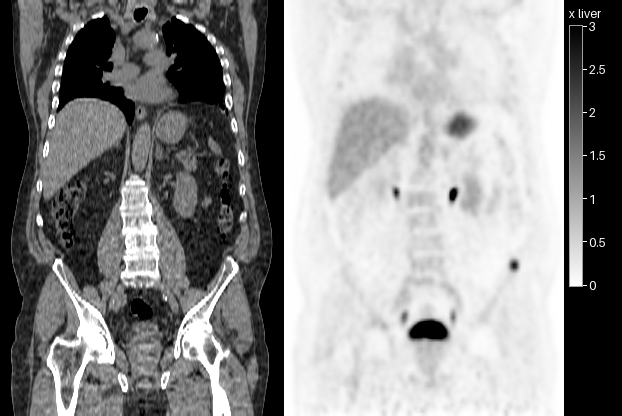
FDG PET/CT, coronal view; CT on the left, PET in inverted gray scale on the right.
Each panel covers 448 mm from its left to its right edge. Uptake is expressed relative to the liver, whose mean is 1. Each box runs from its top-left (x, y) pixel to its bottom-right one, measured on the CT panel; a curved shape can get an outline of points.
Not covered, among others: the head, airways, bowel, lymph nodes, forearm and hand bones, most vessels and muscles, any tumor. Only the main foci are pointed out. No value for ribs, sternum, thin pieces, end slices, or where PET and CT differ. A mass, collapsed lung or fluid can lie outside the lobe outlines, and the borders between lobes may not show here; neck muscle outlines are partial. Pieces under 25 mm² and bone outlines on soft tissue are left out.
The plane lies in the middle of the trunk.
The left adrenal is at (156, 147) to (165, 159). Right adrenal at (109, 141) to (119, 149). The bladder is at (134, 325) to (156, 334), peak above the display maximum of 3 x liver. The left kidney is at (173, 172) to (196, 215), about 0.9 x liver. Liver (43, 97) to (125, 199): mean uptake on this slice 1.0 times the whole liver's mean. Lower lobe of the left lung at (180, 94) to (194, 102) and (218, 103) to (224, 108). Lower lobe of the right lung outline (78, 84) (91, 84) (92, 88) (100, 88) (101, 91) (103, 88) (121, 88) (122, 96) (134, 103) (134, 112) (132, 113) (130, 124) (125, 113) (115, 102) (110, 102) (109, 99) (100, 99) (99, 96) (75, 96) (74, 99) (69, 99) (59, 108) (62, 91) (65, 91) (66, 88) (77, 88): about 0.4 x liver. The middle lobe of the right lung is at (62, 75) to (110, 90). The upper lobe of the left lung is at (163, 19) to (223, 102), about 0.2 x liver. The upper lobe of the right lung is at (62, 16) to (114, 80), about 0.2 x liver. Pancreas (180, 153) to (196, 171): about 0.5 x liver. Spleen: (208, 138) to (220, 152). Stomach with its contents (156, 113) to (187, 143): about 1.6 x liver. Left lobe of the thyroid at (147, 9) to (154, 21). Right lobe of the thyroid at (125, 0) to (132, 18). The left atrium is at (127, 75) to (167, 102), about 0.8 x liver. The aorta is at (132, 122) to (151, 171) and (133, 31) to (157, 46), about 0.8 x liver. Right iliac artery: (109, 294) to (116, 309). Left iliac vein at outline (154, 282) (164, 282) (176, 300) (177, 312) (172, 312) (168, 297) (159, 287) (155, 287). Right iliac vein at (114, 285) to (123, 312). Portal or splenic vein at (176, 150) to (185, 159). Pulmonary artery (112, 66) to (138, 80) and (145, 53) to (163, 68): about 0.7 x liver. Left gluteus medius, (224, 275) to (249, 334), about 0.2 x liver. Right gluteus medius (35, 272) to (63, 349): about 0.3 x liver. Left gluteus minimus (212, 294) to (226, 337): about 0.3 x liver. The right gluteus minimus is at (61, 291) to (77, 337), about 0.3 x liver. Left iliopsoas muscle outline (151, 197) (154, 197) (162, 215) (171, 225) (173, 234) (176, 235) (180, 244) (188, 290) (194, 291) (195, 288) (205, 288) (212, 281) (215, 272) (221, 269) (219, 281) (214, 290) (211, 290) (204, 299) (196, 302) (191, 309) (183, 309) (180, 297) (171, 290) (165, 281) (162, 250) (158, 237) (159, 225) (154, 218) (154, 206) (152, 205): about 0.2 x liver. Right iliopsoas muscle, outline (116, 203) (121, 238) (120, 262) (112, 293) (105, 300) (103, 309) (95, 309) (90, 302) (87, 302) (86, 299) (83, 299) (73, 290) (68, 275) (69, 272) (72, 275) (73, 281) (80, 291) (83, 291) (84, 288) (93, 288) (94, 291) (100, 290) (102, 281) (98, 265) (100, 241), about 0.2 x liver. The left iliac bone and acetabulum are at outline (227, 256) (231, 256) (237, 268) (235, 274) (232, 275) (230, 281) (227, 282) (215, 300) (214, 306) (209, 313) (208, 321) (211, 325) (211, 331) (193, 331) (187, 340) (179, 344) (181, 352) (176, 359) (174, 347) (180, 325) (187, 313) (215, 290) (220, 281) (224, 263) (227, 262), about 0.3 x liver away from the focus. Left ischiopubic ramus and ischium at (161, 372) to (169, 387). The right iliac bone and acetabulum are at outline (55, 260) (61, 260) (66, 281) (74, 293) (81, 297) (82, 300) (85, 300) (86, 303) (89, 303) (90, 307) (94, 307) (105, 322) (113, 347) (113, 362) (100, 362) (105, 349) (100, 340) (97, 340) (96, 337) (79, 337) (77, 334) (81, 322) (75, 303) (54, 271), about 0.5 x liver. Right ischiopubic ramus and ischium: (118, 372) to (127, 390). Left femur, (183, 328) to (230, 415), about 0.1 x liver. Right femur, (47, 332) to (105, 415), about 0.3 x liver. The vertebrae (parts of five levels) are at (126, 175) to (143, 184) and (120, 188) to (151, 209) and (122, 210) to (154, 230) and (125, 231) to (158, 252) and (122, 253) to (158, 277), about 0.6 x liver. The right ribs are at (92, 13) to (102, 18) and (73, 22) to (83, 30) and (66, 38) to (72, 43) and (59, 53) to (65, 58) and (55, 66) to (61, 74) and (52, 81) to (58, 93) and (52, 97) to (58, 108) and (48, 116) to (53, 127) and (43, 144) to (47, 155) and (37, 181) to (41, 190) and (37, 216) to (42, 224). The left ribs are at (177, 16) to (187, 21) and (196, 25) to (204, 30) and (208, 38) to (214, 43) and (216, 47) to (223, 52) and (221, 59) to (227, 68) and (224, 75) to (230, 83) and (226, 94) to (231, 108) and (232, 119) to (236, 130) and (239, 150) to (243, 165) and (240, 185) to (244, 193) and (240, 213) to (245, 218).
On PET there is increased uptake at (125, 319) to (163, 340), in or next to the bladder (peak above the display maximum of 3 x liver). On PET there is increased uptake at (166, 188) to (173, 199), in or next to the left kidney (peak above the display maximum of 3 x liver).
Focal uptake in the left iliac bone, at (227, 263) to (232, 268): up to 2.7 x liver.
There is increased uptake at (111, 188) to (113, 196) (up to 2.9 x liver).